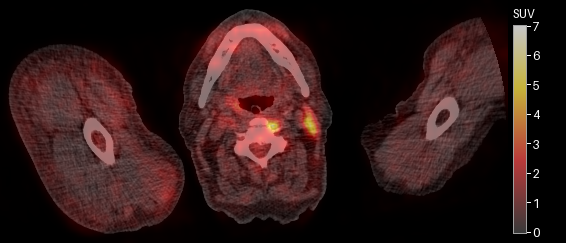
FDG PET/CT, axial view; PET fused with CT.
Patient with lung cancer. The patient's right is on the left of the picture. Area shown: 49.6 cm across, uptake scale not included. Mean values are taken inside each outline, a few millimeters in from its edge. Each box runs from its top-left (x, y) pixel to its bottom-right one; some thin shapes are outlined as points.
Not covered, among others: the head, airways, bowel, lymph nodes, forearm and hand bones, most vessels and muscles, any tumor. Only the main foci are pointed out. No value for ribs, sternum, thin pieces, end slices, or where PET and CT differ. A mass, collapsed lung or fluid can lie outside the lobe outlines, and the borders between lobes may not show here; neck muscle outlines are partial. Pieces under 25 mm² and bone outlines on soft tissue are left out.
Level of the upper cervical spine.
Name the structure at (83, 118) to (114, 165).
Right humerus, SUVmean 1.2.
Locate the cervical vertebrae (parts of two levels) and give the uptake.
At (250, 118) to (267, 125) and (234, 127) to (286, 166); SUVmean 2.0.
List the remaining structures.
Left humerus: (426, 97) to (458, 140); SUVmean 0.7
Focal uptake at the level of the upper neck, left of the midline, next to the spine, at (267, 122) to (276, 129): peak SUV 6.0 in this picture. There is a focus of increased uptake at the level of the upper neck, far left of the midline (peak SUV 5.7 in this picture), at (305, 118) to (314, 131). At the edge of a vertebra, degenerative change or muscle can take up FDG; infection, inflammation or a tumor can look the same.